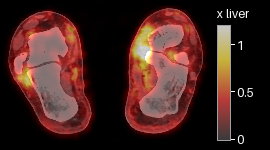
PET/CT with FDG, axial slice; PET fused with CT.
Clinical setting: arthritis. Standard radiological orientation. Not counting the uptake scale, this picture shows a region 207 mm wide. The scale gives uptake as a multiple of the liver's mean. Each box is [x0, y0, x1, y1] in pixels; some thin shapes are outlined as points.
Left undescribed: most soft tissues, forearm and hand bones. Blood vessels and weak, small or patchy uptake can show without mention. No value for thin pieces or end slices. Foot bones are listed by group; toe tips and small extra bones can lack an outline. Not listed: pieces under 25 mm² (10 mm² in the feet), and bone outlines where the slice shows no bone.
Ankle or foot level.
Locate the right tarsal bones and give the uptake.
At [26, 27, 76, 121]; mean uptake 0.1 times the liver's.
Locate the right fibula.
At [14, 53, 27, 72].
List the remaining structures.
Left tarsal bones: [140, 24, 188, 117]; mean uptake 0.2 times the liver's
A focus of increased uptake lies in the left ankle or foot, next to the left tarsal bones, at [133, 27, 151, 66]; peak above 1.2 times the liver's mean, the top of the scale. Focal uptake in the right ankle or foot, next to the right tarsal bones, at [23, 70, 30, 84]: peak uptake 1.0 times the liver's mean. A blood vessel, other physiologic uptake, inflammation or a lesion can look like this.